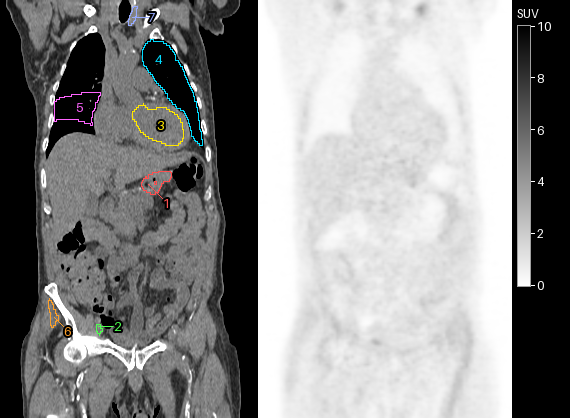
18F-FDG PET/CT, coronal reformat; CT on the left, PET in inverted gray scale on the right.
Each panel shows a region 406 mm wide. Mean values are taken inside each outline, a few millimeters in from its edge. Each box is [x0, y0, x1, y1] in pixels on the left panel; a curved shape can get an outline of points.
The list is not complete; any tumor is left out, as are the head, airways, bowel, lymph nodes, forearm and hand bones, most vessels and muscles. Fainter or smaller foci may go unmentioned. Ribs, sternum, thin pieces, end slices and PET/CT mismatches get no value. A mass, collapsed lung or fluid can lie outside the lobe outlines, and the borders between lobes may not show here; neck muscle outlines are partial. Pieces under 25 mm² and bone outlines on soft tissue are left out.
The plane lies in the middle of the trunk.
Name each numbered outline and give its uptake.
1: stomach, SUVmean about 1.6, similar to the liver
2: right iliac or femoral vein
3: left ventricle, SUVmean about 1.2, similar to the liver
4: left upper lobe, SUVmean about 0.3, well below the liver
5: right middle lobe, SUVmean about 0.3, well below the liver
6: right gluteus minimus
7: left thyroid lobe, SUVmean about 1.2, similar to the liver
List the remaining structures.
Urinary bladder: [116, 341, 119, 344]
Gallbladder: [85, 195, 97, 216]; SUVmean about 1.3, similar to the liver
Liver: [45, 133, 185, 241]; SUVmean about 1.4
Right lower lobe: outline 57,120 77,120 78,122 89,124 92,126 93,134 91,132 81,132 80,130 67,132 53,142 46,155 51,129; SUVmean about 0.3, well below the liver
Right upper lobe: [56, 34, 103, 98]; SUVmean about 0.3, well below the liver
Pancreas: [108, 191, 152, 226]; SUVmean about 1.3, similar to the liver
Right thyroid lobe: [110, 2, 117, 23]; SUVmean about 1.4, similar to the liver
Myocardium: outline 148,99 168,101 184,114 189,127 189,140 182,149 164,151 134,140 131,120 135,122 139,132 152,141 160,142 165,146 178,146 183,141 183,122 178,114 166,106 148,108 144,104; SUVmean about 1.2, similar to the liver
Right atrium: [93, 97, 129, 140]; SUVmean about 1.2, similar to the liver
Right ventricle: [125, 129, 133, 138]
Aorta: [112, 51, 138, 108]; SUVmean about 1.1, below the liver
Left external iliac or femoral artery: [171, 324, 180, 335]
Left femoral artery: [183, 354, 187, 361]
Right iliac artery: [95, 317, 99, 323]
Left external iliac or femoral vein: [167, 328, 175, 344]
Left femoral vein: [174, 351, 179, 357]
Portal and splenic vein: [104, 174, 109, 179]
Pulmonary artery: [131, 67, 151, 89]; SUVmean about 1.0, below the liver
Left iliopsoas: [181, 309, 207, 359]; SUVmean about 1.8
Right iliopsoas: [66, 306, 94, 335] and [59, 364, 75, 378]; SUVmean about 1.5
Left pubic bone: [136, 341, 164, 368]; SUVmean about 1.3
Right ilium, acetabulum and pubic bone: outline 49,283 55,283 59,301 72,317 74,327 80,336 109,339 115,345 119,345 127,351 133,351 133,366 129,370 122,360 113,353 109,351 89,353 80,342 74,340 73,334 68,331 66,321 59,307 44,290; SUVmean about 1.3
Left clavicle: [143, 7, 158, 27]; SUVmean about 0.8
Right clavicle: [84, 6, 94, 16]; SUVmean about 0.8
Right femur: [63, 341, 86, 363] and [46, 414, 56, 417]; SUVmean about 0.9
Right ribs: [85, 26, 96, 35] and [70, 41, 75, 50] and [60, 64, 65, 74] and [54, 82, 58, 91] and [50, 96, 53, 104] and [48, 114, 53, 128] and [42, 139, 47, 151] and [42, 169, 45, 186] and [44, 204, 48, 213]
Left ribs: [151, 28, 163, 38] and [171, 45, 175, 51] and [183, 64, 188, 74] and [190, 82, 196, 91] and [197, 97, 200, 108] and [200, 120, 205, 134] and [206, 148, 210, 160] and [206, 186, 210, 196]
Focal uptake in the lower neck, left of the midline, next to the left clavicle, at [159, 6, 166, 14]: peak SUV 3.7 in this picture.